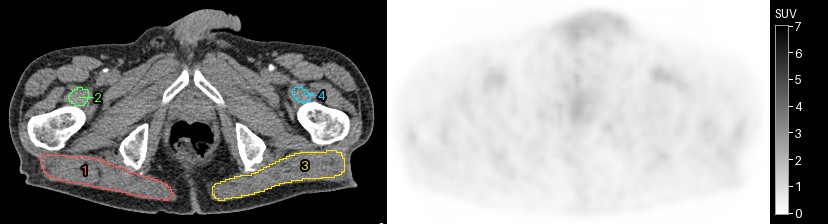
[18F]FDG PET/CT, axial view; left: CT; right: PET, darker meaning more uptake.
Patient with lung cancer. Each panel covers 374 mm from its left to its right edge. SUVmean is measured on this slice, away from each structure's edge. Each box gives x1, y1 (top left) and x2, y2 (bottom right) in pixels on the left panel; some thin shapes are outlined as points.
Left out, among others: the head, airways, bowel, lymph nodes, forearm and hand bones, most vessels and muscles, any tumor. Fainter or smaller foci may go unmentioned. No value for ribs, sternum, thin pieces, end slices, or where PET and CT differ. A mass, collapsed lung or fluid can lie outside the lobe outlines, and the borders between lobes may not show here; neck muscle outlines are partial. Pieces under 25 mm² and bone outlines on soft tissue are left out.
The slice passes through the pelvis.
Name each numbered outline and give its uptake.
1: right gluteus maximus, mean SUV 0.5
2: right iliopsoas muscle, mean SUV 0.9
3: left gluteus maximus, mean SUV 0.5
4: left iliopsoas muscle
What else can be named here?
Left ischium: x1=235 y1=122 x2=265 y2=171; mean SUV 0.6
Left pubis: outline 197,69 221,95 224,106 215,105 195,85 194,72; mean SUV 1.0
Right ischium: x1=120 y1=124 x2=147 y2=169; mean SUV 0.6
Right pubis: outline 183,70 187,70 187,83 163,105 163,93 182,74; mean SUV 1.0
Left femur: x1=297 y1=102 x2=349 y2=144; mean SUV 0.7
Right femur: x1=27 y1=106 x2=85 y2=150; mean SUV 0.6